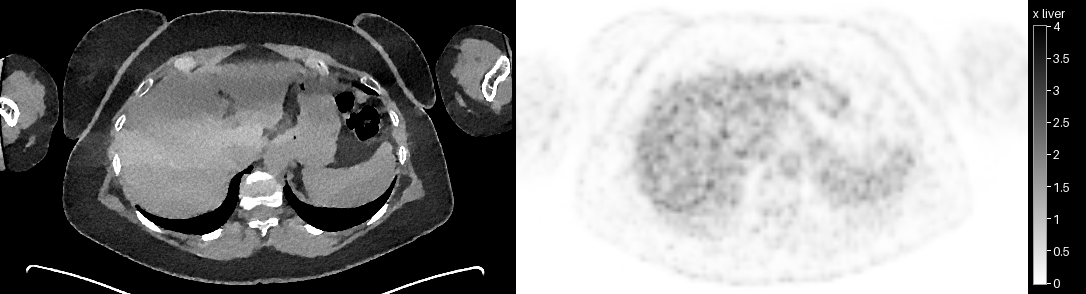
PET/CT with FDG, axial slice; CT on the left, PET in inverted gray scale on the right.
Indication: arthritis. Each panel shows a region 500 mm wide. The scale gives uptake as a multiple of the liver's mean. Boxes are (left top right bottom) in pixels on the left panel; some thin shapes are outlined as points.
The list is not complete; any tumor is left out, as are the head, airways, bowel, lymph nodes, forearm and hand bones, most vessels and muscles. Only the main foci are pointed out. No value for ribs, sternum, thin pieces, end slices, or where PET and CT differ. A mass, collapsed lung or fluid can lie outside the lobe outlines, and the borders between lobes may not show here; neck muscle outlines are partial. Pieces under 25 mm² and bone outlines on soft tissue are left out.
Level of the lung bases and upper abdomen.
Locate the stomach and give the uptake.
At (279 70 338 166); mean uptake 0.6 times the liver's.
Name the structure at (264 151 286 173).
Aorta, mean uptake 0.8 times the liver's.
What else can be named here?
Right lower lobe: outline 241,173 234,209 225,221 209,232 179,232 156,224 143,213 166,220 189,220 214,213 227,201 233,179
Inferior vena cava: (230 148 243 159)
Left upper lobe: (364 85 374 92)
Liver: (120 62 303 218); here 1.0 times the whole liver's mean
Right ribs: (137 80 153 96) and (115 115 125 130) and (114 155 119 174) and (137 211 160 231) and (200 229 221 239)
Right humerus: (0 96 19 126); mean uptake 0.2 times the liver's
Left humerus: (482 54 510 101); mean uptake 0.2 times the liver's
Vertebrae (parts of two levels): (241 173 275 187) and (249 196 281 206) and (250 219 277 235)
Left deep back muscles: (269 223 331 254); mean uptake 0.2 times the liver's
Right deep back muscles: (200 228 259 256); mean uptake 0.2 times the liver's
Left lower lobe: outline 284,187 289,188 302,205 313,210 336,211 358,210 377,202 391,187 392,190 383,206 369,218 346,229 325,230 296,212 285,195; mean uptake 0.3 times the liver's
Left ribs: (361 77 379 91) and (391 111 397 125) and (400 146 405 164) and (368 205 387 224) and (304 225 323 234)
Spleen: (302 140 395 209); mean uptake 0.9 times the liver's